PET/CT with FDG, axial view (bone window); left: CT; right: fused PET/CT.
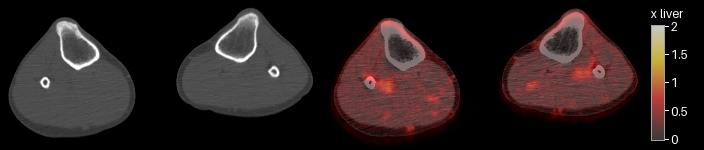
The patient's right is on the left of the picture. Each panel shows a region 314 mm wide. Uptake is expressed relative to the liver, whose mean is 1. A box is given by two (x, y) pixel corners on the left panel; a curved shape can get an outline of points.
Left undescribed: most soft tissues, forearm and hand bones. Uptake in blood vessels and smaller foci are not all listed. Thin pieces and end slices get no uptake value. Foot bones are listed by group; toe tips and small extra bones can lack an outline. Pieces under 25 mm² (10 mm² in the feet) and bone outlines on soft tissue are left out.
The slice passes through the lower legs.
Left fibula: (268, 65)-(278, 78). The right fibula is at (40, 76)-(49, 88). The left tibia is at (214, 12)-(259, 63), mean uptake 0.1 times the liver's. Right tibia (55, 20)-(99, 70): mean uptake 0.1 times the liver's.